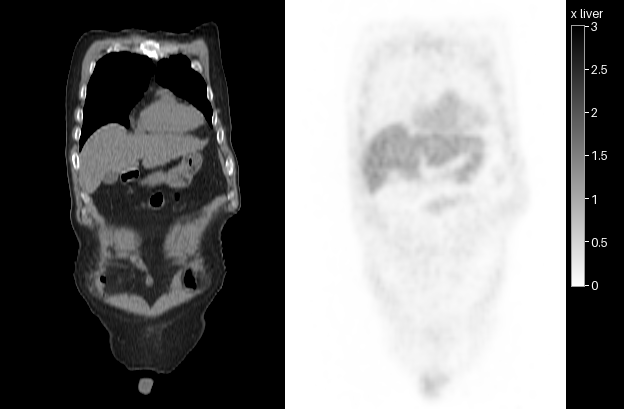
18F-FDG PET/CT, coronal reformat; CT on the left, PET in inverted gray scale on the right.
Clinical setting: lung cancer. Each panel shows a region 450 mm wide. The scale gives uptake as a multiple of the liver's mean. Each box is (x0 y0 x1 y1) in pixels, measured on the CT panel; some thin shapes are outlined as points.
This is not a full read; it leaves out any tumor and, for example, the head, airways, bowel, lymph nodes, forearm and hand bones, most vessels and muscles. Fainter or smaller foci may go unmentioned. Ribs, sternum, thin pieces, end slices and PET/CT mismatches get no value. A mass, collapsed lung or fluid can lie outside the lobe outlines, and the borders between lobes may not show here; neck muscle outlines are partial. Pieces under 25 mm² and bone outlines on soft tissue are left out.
The plane lies in the front part of the trunk.
The gallbladder is at (103 172 117 183), mean uptake 0.4 times the liver's. Liver (80 125 202 193): here 0.9 times the whole liver's mean. The right lower lobe is at (80 137 85 146). Right middle lobe (80 94 140 136): mean uptake 0.2 times the liver's. Left upper lobe (156 53 212 124): mean uptake 0.1 times the liver's. The right upper lobe is at (86 53 153 99), mean uptake 0.2 times the liver's. Stomach, (143 153 202 186), mean uptake 0.7 times the liver's. Myocardium: (179 106 203 130). Left ventricle: (190 116 197 124). Right ventricle (140 91 190 133): mean uptake 0.7 times the liver's. Sternum: (140 41 161 58). The right ribs are at (90 62 94 71) and (81 87 85 96) and (78 112 82 118) and (75 128 79 139) and (72 153 78 168). The left ribs are at (207 87 211 99) and (211 112 216 124) and (217 131 222 143).